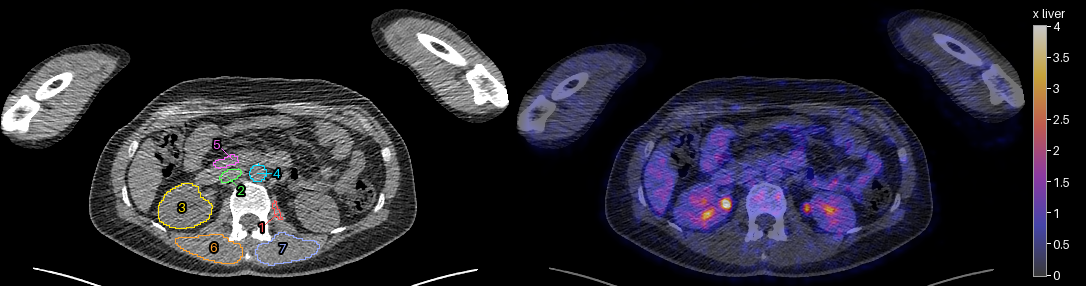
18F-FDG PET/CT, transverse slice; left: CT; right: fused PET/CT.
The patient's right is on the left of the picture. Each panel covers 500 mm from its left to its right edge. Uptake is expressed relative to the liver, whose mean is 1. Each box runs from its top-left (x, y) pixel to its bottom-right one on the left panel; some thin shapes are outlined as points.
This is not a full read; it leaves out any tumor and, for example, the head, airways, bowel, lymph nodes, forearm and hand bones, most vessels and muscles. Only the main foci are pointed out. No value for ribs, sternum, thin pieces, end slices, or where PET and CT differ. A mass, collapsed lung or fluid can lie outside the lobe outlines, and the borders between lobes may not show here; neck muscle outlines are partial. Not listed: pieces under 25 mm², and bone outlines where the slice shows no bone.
The slice passes through the abdomen.
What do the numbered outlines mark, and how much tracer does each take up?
1: left psoas
2: inferior vena cava
3: right kidney, mean uptake 1.4 times the liver's
4: aorta, mean uptake 0.9 times the liver's
5: pancreas
6: right deep back muscles, mean uptake 0.2 times the liver's
7: left deep back muscles, mean uptake 0.2 times the liver's
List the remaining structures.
Left kidney: (296, 192) to (340, 231); mean uptake 1.2 times the liver's
Liver: (127, 137) to (162, 211); here 0.9 times the whole liver's mean
Right psoas: (220, 203) to (228, 220)
Vertebrae (parts of two levels): (229, 183) to (270, 240) and (237, 231) to (245, 239) and (252, 231) to (262, 239); mean uptake 1.0 times the liver's
Right ribs: (129, 143) to (136, 156) and (123, 189) to (130, 205) and (152, 223) to (165, 231)
Left ribs: (383, 149) to (390, 160) and (375, 195) to (384, 211) and (331, 227) to (345, 233)
On PET there is increased uptake at (288, 204) to (294, 212) and (307, 205) to (320, 214), in or next to the left kidney (brightest of these: peak uptake 3.5 times the liver's mean). Increased uptake in or close to the right kidney lies at (185, 198) to (190, 204), (185, 207) to (198, 220) and (204, 198) to (215, 210); brightest of these: peak above 4 times the liver's mean, the top of the scale.